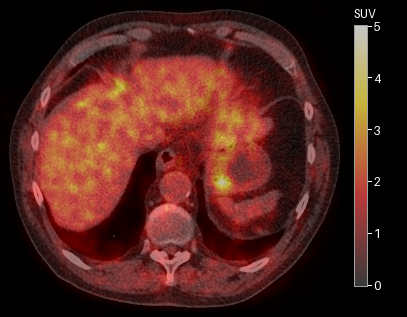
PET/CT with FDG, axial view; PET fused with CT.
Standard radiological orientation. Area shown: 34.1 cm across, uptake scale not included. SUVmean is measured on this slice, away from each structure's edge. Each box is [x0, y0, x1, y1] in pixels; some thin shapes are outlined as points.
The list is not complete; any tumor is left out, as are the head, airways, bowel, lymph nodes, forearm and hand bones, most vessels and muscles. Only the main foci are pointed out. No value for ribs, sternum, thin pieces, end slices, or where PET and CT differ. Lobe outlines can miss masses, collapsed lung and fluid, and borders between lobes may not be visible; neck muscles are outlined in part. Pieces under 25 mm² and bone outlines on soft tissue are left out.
Level of the lung bases and upper abdomen.
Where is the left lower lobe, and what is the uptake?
Outline 197,181 201,181 203,189 204,211 220,232 236,239 261,238 281,232 280,237 255,257 238,260 222,257 208,248 197,223; SUVmean about 0.7, well below the liver.
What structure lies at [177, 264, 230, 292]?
Left deep back muscles, SUVmean about 1.1.
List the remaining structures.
Liver: [40, 56, 222, 228] and [210, 106, 271, 144]; SUVmean about 2.1
Stomach: [205, 141, 270, 194]; SUVmean about 1.6; in or next to it: peak SUV 4.8 in this picture
Right ribs: [40, 87, 49, 106] and [32, 132, 38, 150] and [33, 182, 42, 205] and [63, 250, 90, 269]
Right lower lobe: outline 151,152 155,153 155,177 143,196 144,223 135,245 107,260 88,257 71,248 53,223 60,229 73,232 86,232 99,226 119,205 137,159; SUVmean about 0.5, well below the liver
Aorta: [159, 172, 190, 201]; SUVmean about 1.5, below the liver
Spleen: [219, 190, 278, 222]; SUVmean about 1.3, below the liver
Vertebrae (parts of two levels): [153, 204, 186, 215] and [153, 250, 166, 255] and [176, 252, 189, 255] and outline 151,253 163,256 168,261 177,256 189,256 189,258 176,266 172,273 172,282 167,282 167,269 163,263 154,260
Inferior vena cava: [140, 127, 164, 149]; SUVmean about 1.8, similar to the liver
Right deep back muscles: [100, 263, 163, 288]; SUVmean about 1.1
Left ribs: [284, 61, 295, 74] and [305, 102, 312, 120] and [307, 144, 314, 163] and [296, 195, 307, 218] and [239, 258, 267, 272]